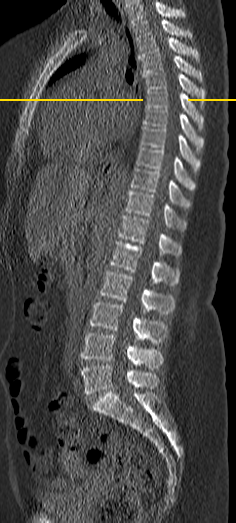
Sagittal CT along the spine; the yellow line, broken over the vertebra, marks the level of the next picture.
The line crosses the T6 vertebral body.
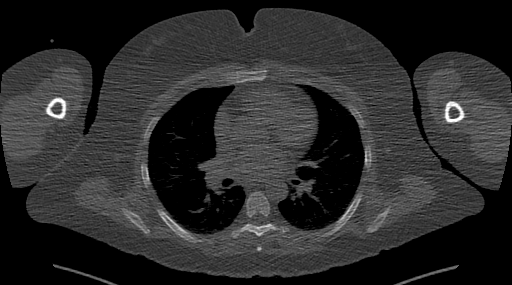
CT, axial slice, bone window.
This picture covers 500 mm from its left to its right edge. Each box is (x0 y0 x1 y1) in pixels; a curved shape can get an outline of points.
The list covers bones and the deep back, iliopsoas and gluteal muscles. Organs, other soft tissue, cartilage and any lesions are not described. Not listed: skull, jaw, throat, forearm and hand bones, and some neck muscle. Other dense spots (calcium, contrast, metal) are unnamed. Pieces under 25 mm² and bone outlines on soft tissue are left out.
T6: (246 191 270 217) and (232 224 283 235). Left rib 4: (349 107 364 127). Left rib 5 at (365 147 370 167). Left rib 6 at (323 196 360 235). Right rib 4: (144 117 157 138). Right rib 5: (141 164 148 187). Right rib 6 at outline 158,210 163,211 178,227 187,231 192,238 202,241 189,241 180,237 161,218. Sternum: (234 70 265 82). The left humerus is at (444 101 465 122). Right humerus: (45 97 67 118). The left scapula is at (368 209 388 231). The right scapula is at (124 210 149 232). The left paraspinal muscles are at (263 233 293 247). Right paraspinal muscles at (224 233 256 249).